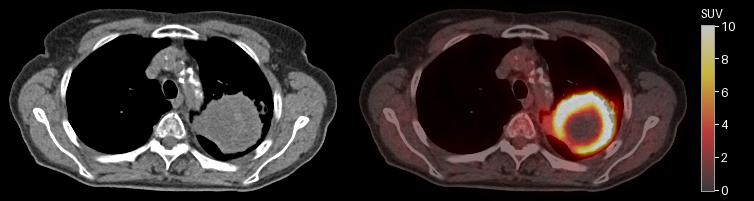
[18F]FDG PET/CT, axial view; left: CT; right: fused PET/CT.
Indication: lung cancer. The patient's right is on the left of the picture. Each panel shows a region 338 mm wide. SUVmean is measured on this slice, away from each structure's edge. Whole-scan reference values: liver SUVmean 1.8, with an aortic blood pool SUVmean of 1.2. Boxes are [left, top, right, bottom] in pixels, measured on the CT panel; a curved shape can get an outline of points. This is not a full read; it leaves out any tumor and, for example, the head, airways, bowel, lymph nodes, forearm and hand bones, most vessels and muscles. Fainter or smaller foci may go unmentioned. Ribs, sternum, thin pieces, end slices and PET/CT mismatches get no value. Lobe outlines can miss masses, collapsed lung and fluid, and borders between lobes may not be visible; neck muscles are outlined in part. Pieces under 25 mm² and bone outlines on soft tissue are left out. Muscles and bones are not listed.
Chest.
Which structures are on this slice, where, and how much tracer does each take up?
Left lower lobe at [210, 152, 224, 158]. Left upper lobe [187, 38, 272, 109] and [201, 141, 227, 158]: SUVmean about 0.5, well below the liver. The right upper lobe is at [67, 35, 170, 152], SUVmean about 0.3, well below the liver.
An area of increased uptake lies in the chest, left of the midline, next to the left upper lobe, covering [188, 89, 270, 158]; peak over SUV 10, where the scale ends.